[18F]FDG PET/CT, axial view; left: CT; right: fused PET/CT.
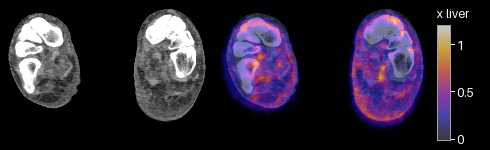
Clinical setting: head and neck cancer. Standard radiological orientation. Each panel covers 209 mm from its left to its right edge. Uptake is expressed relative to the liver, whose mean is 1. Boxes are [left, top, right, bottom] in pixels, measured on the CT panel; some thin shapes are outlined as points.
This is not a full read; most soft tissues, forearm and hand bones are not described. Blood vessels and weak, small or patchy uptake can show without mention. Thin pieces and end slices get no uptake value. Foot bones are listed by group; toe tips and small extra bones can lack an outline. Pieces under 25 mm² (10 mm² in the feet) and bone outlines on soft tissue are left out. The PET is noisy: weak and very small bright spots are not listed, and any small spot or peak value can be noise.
The slice passes through the ankles or feet.
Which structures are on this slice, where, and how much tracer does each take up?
Right metatarsal bones: [21, 75, 34, 92]. Left tarsal bones [145, 14, 195, 77]: mean uptake 0.2 times the liver's. The right tarsal bones are at [16, 18, 62, 78], mean uptake 0.3 times the liver's.